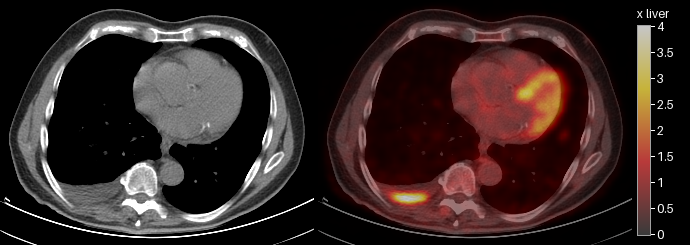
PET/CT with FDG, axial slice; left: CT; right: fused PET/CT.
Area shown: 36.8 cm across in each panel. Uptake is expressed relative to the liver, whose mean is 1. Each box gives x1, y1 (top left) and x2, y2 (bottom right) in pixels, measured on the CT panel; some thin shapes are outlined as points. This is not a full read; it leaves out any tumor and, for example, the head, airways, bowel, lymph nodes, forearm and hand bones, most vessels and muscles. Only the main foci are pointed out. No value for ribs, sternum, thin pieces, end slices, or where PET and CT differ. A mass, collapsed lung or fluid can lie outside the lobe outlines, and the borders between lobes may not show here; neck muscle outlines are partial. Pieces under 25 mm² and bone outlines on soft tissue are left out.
The slice passes through the chest.
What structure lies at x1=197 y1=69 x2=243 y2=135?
Myocardium, mean uptake 2.1 times the liver's.
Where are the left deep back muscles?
At x1=143 y1=211 x2=174 y2=225.
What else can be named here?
Sternum: x1=153 y1=30 x2=187 y2=40
Right deep back muscles: x1=100 y1=208 x2=134 y2=223; mean uptake 0.8 times the liver's
Left upper lobe: outline 209,38 222,38 232,42 251,55 263,69 269,92 269,110 263,135 254,131 227,135 239,125 245,115 252,89 246,73 229,61 222,52 196,44 197,41; mean uptake 0.3 times the liver's
Left atrium: x1=155 y1=103 x2=201 y2=135; mean uptake 0.8 times the liver's
Right ventricle: x1=182 y1=50 x2=220 y2=82; mean uptake 0.8 times the liver's
Right lower lobe: x1=49 y1=81 x2=160 y2=184; mean uptake 0.3 times the liver's
Left scapula: x1=265 y1=152 x2=283 y2=172
Right atrium: x1=132 y1=60 x2=159 y2=113; mean uptake 0.8 times the liver's
Aorta: x1=156 y1=64 x2=185 y2=96 and x1=160 y1=160 x2=183 y2=186; mean uptake 0.8 times the liver's
Right middle lobe: x1=60 y1=35 x2=160 y2=104; mean uptake 0.2 times the liver's
Left ventricle: x1=188 y1=83 x2=230 y2=127; mean uptake 1.1 times the liver's
Left ribs: x1=242 y1=42 x2=261 y2=60 and x1=270 y1=95 x2=275 y2=117 and x1=262 y1=130 x2=271 y2=149 and x1=244 y1=161 x2=259 y2=189 and outline 224,205 226,207 223,211 213,218 204,221 191,220 182,216 184,214 200,215 210,213
Left lower lobe: x1=163 y1=132 x2=263 y2=213; mean uptake 0.4 times the liver's
Vertebra: x1=125 y1=164 x2=156 y2=195 and x1=123 y1=200 x2=166 y2=217; mean uptake 0.9 times the liver's
Right ribs: x1=77 y1=31 x2=94 y2=48 and x1=54 y1=67 x2=62 y2=88 and x1=46 y1=100 x2=53 y2=118 and x1=41 y1=128 x2=47 y2=150 and x1=43 y1=164 x2=65 y2=201
A focus of increased uptake lies in the chest, right of the midline, at x1=71 y1=191 x2=110 y2=205; peak above 4 times the liver's mean, the top of the scale.